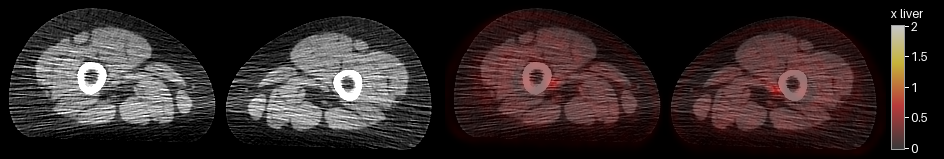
FDG PET/CT, axial slice; left: CT; right: fused PET/CT.
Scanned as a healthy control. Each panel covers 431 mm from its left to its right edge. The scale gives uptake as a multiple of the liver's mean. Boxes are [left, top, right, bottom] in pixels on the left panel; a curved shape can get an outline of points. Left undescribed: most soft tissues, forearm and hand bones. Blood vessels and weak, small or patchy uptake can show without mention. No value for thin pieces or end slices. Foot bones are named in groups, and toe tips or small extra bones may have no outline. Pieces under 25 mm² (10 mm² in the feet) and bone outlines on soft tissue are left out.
Thighs.
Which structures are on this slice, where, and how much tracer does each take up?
| Structure | Location | Uptake |
|---|---|---|
| left femur | [333, 69, 362, 100] | mean uptake 0.2 times the liver's |
| right femur | [77, 62, 106, 94] | mean uptake 0.2 times the liver's |